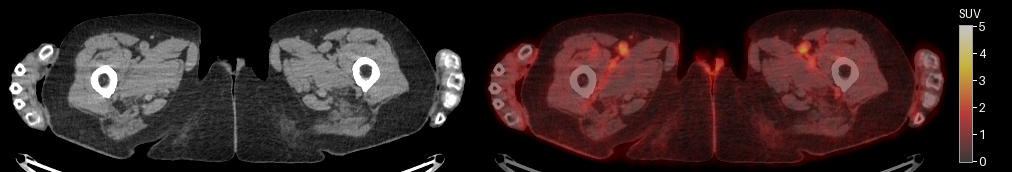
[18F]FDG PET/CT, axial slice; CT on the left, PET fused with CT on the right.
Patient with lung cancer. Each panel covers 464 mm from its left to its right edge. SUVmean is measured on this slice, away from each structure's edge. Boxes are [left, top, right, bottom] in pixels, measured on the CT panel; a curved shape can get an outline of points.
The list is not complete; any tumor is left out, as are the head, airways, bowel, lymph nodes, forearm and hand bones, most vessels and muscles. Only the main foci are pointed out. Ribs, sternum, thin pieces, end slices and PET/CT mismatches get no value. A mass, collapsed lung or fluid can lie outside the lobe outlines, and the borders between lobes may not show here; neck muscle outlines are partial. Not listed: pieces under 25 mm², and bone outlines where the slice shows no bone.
Upper thighs.
Anatomy and uptake:
- Left gluteus maximus: [320, 105, 364, 132]; SUVmean 0.7
- Right gluteus maximus: [113, 114, 140, 132]; SUVmean 1.0
- Left femur: [352, 57, 379, 90]; SUVmean 0.6
- Right femur: [91, 65, 117, 97]; SUVmean 0.6